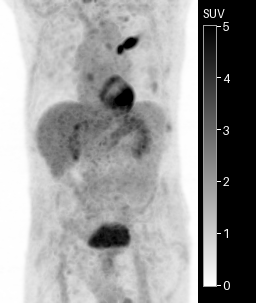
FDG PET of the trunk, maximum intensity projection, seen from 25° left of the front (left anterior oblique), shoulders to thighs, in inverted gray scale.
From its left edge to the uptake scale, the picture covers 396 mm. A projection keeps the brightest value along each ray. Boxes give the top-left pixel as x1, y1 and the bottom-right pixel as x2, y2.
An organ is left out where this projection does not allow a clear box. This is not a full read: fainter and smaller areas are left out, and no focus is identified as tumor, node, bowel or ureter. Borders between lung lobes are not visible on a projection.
Organs that stand out:
- Heart: x1=73 y1=64 x2=135 y2=117; peak above the display maximum of SUV 5
- Spleen: x1=131 y1=101 x2=168 y2=140; around SUV 1.9 as projected
- Liver: x1=33 y1=102 x2=125 y2=180; around SUV 2.5 as projected
- Left kidney: x1=121 y1=109 x2=157 y2=161; SUV up to 4.1 here
- Right kidney: x1=64 y1=115 x2=93 y2=164; SUV up to 4.4 here
- Bladder: x1=86 y1=223 x2=131 y2=255; peak above the display maximum of SUV 5
There is a focus of increased uptake in the left lung field, in or next to the upper lobe of the left lung (peak above the display maximum of SUV 5), at x1=116 y1=37 x2=139 y2=54.